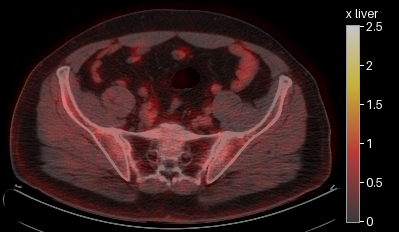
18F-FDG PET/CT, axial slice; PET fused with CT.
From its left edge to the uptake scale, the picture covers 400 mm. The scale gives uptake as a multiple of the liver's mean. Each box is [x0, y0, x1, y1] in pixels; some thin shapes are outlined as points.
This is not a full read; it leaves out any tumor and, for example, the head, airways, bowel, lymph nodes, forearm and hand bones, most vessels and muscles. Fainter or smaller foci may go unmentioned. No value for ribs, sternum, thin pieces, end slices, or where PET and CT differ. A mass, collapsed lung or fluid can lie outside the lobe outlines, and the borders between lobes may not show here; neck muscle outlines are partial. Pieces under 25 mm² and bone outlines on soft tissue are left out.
Pelvic level.
The left iliac artery is at [205, 107, 210, 113]. The right iliac artery is at [142, 103, 151, 109]. Left iliac vein: [198, 115, 211, 125]. Right iliac vein at [139, 109, 149, 119]. Left deep back muscles: [175, 181, 193, 193]. Right deep back muscles, [139, 179, 164, 192], mean uptake 0.3 times the liver's. The left gluteus maximus is at [207, 158, 296, 201], mean uptake 0.2 times the liver's. Right gluteus maximus, [42, 149, 128, 199], mean uptake 0.2 times the liver's. Left gluteus medius, outline 295,93 300,95 304,108 303,130 298,143 289,150 234,169 233,165 242,155 284,124, mean uptake 0.3 times the liver's. Right gluteus medius, outline 43,88 46,88 60,120 101,153 101,163 93,163 49,145 41,138 37,127 37,106, mean uptake 0.3 times the liver's. The left gluteus minimus is at [259, 106, 287, 138]. The right gluteus minimus is at outline 53,81 58,87 60,102 65,111 84,133 70,127 58,116 51,94. The left iliopsoas is at [211, 82, 277, 131], mean uptake 0.2 times the liver's. The right iliopsoas is at [71, 82, 133, 126], mean uptake 0.3 times the liver's. Left ilium outline 282,75 290,79 291,84 285,93 277,119 252,139 218,177 207,182 209,162 220,143 221,134 225,131 243,132 256,125 272,106: mean uptake 0.5 times the liver's. Right ilium outline 63,66 68,67 69,90 81,112 96,124 119,131 118,136 127,150 128,180 119,174 91,134 66,111 56,75 57,70: mean uptake 0.6 times the liver's. Sacrum [119, 124, 220, 184]: mean uptake 0.4 times the liver's.